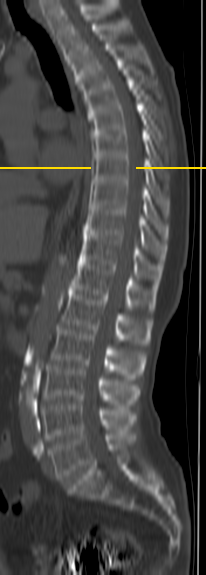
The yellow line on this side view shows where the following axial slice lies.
The slice is at T8.
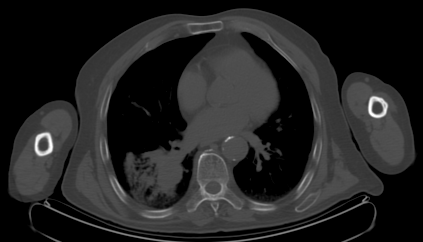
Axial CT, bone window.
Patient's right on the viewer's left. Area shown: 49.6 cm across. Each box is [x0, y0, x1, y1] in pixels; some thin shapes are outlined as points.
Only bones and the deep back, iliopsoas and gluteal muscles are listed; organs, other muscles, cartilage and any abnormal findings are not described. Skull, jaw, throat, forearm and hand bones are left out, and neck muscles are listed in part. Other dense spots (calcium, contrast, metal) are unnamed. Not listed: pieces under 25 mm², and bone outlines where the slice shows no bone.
Anatomy:
Part of T7: [210, 202, 218, 211]
T8 vertebra: [186, 151, 241, 211]
Left 4th rib: [273, 44, 297, 69]
Left 5th rib: [312, 100, 320, 124]
Left 6th rib: [313, 141, 321, 163]
Left 7th rib: [294, 173, 312, 199]
Left 8th rib: [249, 201, 274, 210]
Right 5th rib: [100, 88, 110, 118]
Right 6th rib: [100, 140, 108, 163]
Right 7th rib: [110, 177, 126, 203]
Right 8th rib: [144, 209, 172, 218]
Sternum: [188, 21, 223, 33]
Left humerus: [368, 96, 386, 118]
Right humerus: [34, 131, 53, 156]
Left scapula: [296, 193, 317, 211]
Left deep back muscles: [220, 204, 247, 219]
Right deep back muscles: [182, 204, 211, 222]